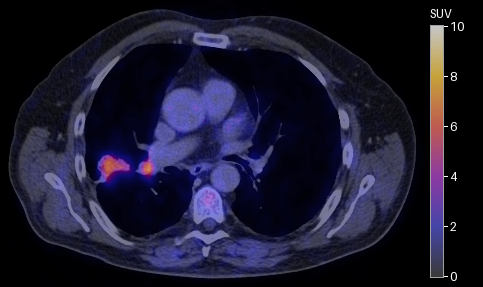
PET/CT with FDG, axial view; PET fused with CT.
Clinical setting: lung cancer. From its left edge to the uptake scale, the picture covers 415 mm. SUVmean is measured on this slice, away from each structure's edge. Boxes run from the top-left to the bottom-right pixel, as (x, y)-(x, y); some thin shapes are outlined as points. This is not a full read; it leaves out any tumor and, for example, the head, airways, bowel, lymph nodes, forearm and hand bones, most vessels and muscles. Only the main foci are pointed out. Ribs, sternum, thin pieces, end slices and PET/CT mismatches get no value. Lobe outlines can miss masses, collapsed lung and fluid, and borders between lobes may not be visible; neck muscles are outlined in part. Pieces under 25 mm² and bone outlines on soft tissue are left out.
Thoracic level.
| Structure | Location | Uptake |
|---|---|---|
| left lower lobe | (233, 156)-(337, 235) | SUVmean 0.4 |
| right lower lobe | (96, 171)-(192, 235) | SUVmean 0.5 |
| left upper lobe | (202, 48)-(340, 165) | SUVmean 0.4 |
| right upper lobe | (85, 45)-(189, 181) | SUVmean 0.4 |
| aorta | (162, 89)-(203, 130) and (210, 163)-(240, 192) | SUVmean 1.7 |
| pulmonary artery | (202, 80)-(234, 119) and (150, 137)-(197, 168) and (256, 159)-(266, 172) | SUVmean 1.6 |
| left deep back muscles | (213, 240)-(257, 258) | SUVmean 1.3 |
| right deep back muscles | (159, 240)-(200, 259) | SUVmean 1.3 |
| left scapula | outline (368, 175) (373, 177) (373, 183) (357, 198) (345, 222) (328, 235) (344, 219) (359, 191) (363, 178) | - |
| right scapula | outline (47, 173) (52, 173) (59, 178) (69, 196) (72, 210) (84, 222) (87, 230) (71, 213) (64, 193) (45, 178) | - |
| sternum | (193, 32)-(228, 47) | - |
| vertebrae (parts of two levels) | (194, 188)-(222, 223) and (174, 231)-(228, 244) and (202, 247)-(208, 255) | SUVmean 2.4 |
| right ribs | (91, 57)-(118, 90) and (75, 114)-(84, 136) and (76, 156)-(84, 181) and outline (90, 202) (94, 202) (100, 208) (117, 230) (120, 238) (132, 244) (125, 244) (111, 236) (91, 210) | - |
| left ribs | (301, 60)-(326, 85) and (339, 111)-(348, 128) and (342, 143)-(351, 167) and outline (338, 190) (340, 196) (334, 209) (328, 218) (317, 229) (313, 230) (318, 225) (319, 214) (324, 209) (325, 203) | - |
Focal uptake in the chest, right of the midline, next to the pulmonary artery and the right lower lobe, at (142, 160)-(152, 177): peak SUV 6.8 in this picture. Focal uptake in the right lung field, in or next to the right upper lobe, at (101, 156)-(128, 181): peak SUV 6.4 in this picture.